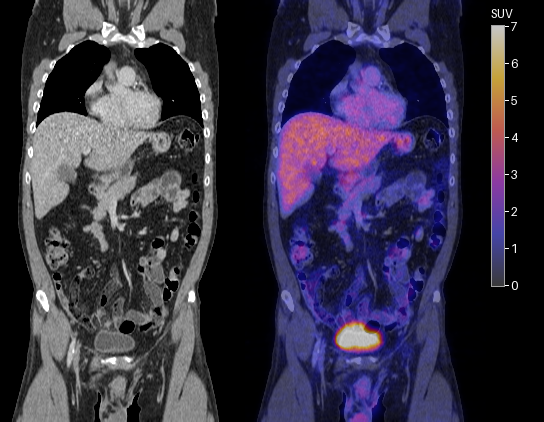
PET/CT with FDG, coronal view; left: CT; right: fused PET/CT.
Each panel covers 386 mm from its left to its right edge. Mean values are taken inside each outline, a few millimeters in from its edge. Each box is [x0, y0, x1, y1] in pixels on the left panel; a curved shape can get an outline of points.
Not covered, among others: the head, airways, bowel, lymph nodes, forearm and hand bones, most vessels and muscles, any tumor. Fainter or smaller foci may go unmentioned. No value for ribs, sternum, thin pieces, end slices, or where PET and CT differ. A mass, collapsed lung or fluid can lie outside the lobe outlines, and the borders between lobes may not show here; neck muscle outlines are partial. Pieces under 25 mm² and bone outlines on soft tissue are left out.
The plane lies in the middle of the trunk.
Urinary bladder, [95, 330, 133, 352], peak above SUV 7, the top of the scale. The gallbladder is at [56, 165, 76, 181], SUVmean 2.4. The liver is at [31, 113, 151, 218], SUVmean 3.3. The left lower lobe is at [189, 114, 202, 127]. The right lower lobe is at [37, 118, 42, 123]. The right middle lobe is at [37, 83, 90, 117], SUVmean 0.6. Left upper lobe, [135, 43, 200, 119], SUVmean 0.5. The right upper lobe is at [45, 41, 108, 87], SUVmean 0.5. The pancreas is at outline 136,173 134,187 130,192 110,194 109,198 111,200 105,217 96,220 91,210 98,203 98,199 95,196 98,188 103,186 109,188 118,180, SUVmean 1.8. The stomach is at [148, 131, 170, 153] and [105, 161, 132, 181], SUVmean 2.3. Myocardium [118, 88, 160, 128]: SUVmean 1.6. Right atrium, [84, 77, 113, 113], SUVmean 1.7. Left ventricle [120, 92, 154, 123]: SUVmean 2.4. Right ventricle, [99, 96, 127, 128], SUVmean 2.3. The aorta is at [104, 64, 122, 93]. Right external iliac or femoral artery: [67, 332, 76, 367]. Right external iliac or femoral vein: [73, 343, 80, 365]. Portal and splenic vein: [110, 195, 123, 200] and [82, 150, 90, 155]. Main pulmonary artery, [117, 66, 134, 83], SUVmean 1.9. The left iliopsoas is at [171, 313, 186, 338]. The right iliopsoas is at [49, 308, 69, 359], SUVmean 0.8. The left ilium is at [188, 291, 194, 301]. The left pubic bone near the pubic tubercle is at [124, 356, 131, 361]. The right ilium is at [35, 289, 48, 310], SUVmean 0.9. Right pubic bone near the pubic tubercle: [101, 356, 116, 363]. Left clavicle, [132, 26, 144, 40], SUVmean 1.0. Right clavicle, [102, 23, 114, 37], SUVmean 0.8. Sternum: outline 113,34 120,34 122,38 133,36 137,41 141,43 141,46 138,46 136,42 128,42 123,38 120,38 119,40 110,40. The right ribs are at [67, 45, 72, 52] and [49, 60, 55, 68] and [42, 73, 47, 82] and [37, 90, 42, 97] and [34, 101, 38, 112] and [30, 122, 34, 132] and [28, 148, 32, 157] and [25, 173, 29, 183]. Left ribs at [174, 47, 178, 53] and [189, 64, 193, 70] and [195, 79, 200, 87] and [200, 94, 203, 102] and [202, 111, 206, 119] and [204, 128, 208, 136] and [206, 154, 208, 162] and [204, 176, 208, 185].